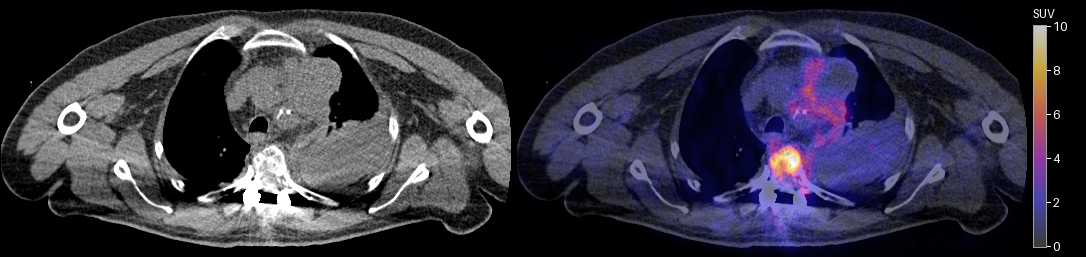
FDG PET/CT, axial slice; left: CT; right: fused PET/CT.
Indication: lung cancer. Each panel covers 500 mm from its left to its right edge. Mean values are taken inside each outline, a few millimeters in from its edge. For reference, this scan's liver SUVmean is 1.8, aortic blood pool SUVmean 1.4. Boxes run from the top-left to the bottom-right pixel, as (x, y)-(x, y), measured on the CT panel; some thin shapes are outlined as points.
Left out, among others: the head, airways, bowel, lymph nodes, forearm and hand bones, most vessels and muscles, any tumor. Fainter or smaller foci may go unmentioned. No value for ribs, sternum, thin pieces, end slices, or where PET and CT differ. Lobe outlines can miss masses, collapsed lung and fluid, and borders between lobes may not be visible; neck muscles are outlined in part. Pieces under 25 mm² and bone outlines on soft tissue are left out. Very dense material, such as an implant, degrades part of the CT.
The slice passes through the chest.
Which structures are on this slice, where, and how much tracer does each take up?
On this slice:
Left upper lobe: (328, 47)-(384, 124); SUVmean 0.5, well below the liver
Right upper lobe: (164, 40)-(247, 187); SUVmean 0.5, well below the liver
Left deep back muscles: (280, 211)-(310, 226); SUVmean 1.4
Right deep back muscles: (224, 204)-(257, 224); SUVmean 1.2
Left humerus: (466, 111)-(491, 142); SUVmean 0.5
Right humerus: (58, 102)-(86, 133); SUVmean 0.8
Left scapula: outline (421, 162) (427, 167) (427, 174) (423, 179) (409, 183) (392, 202) (372, 213) (369, 212) (371, 207) (388, 202)
Right scapula: outline (120, 158) (126, 162) (137, 188) (155, 204) (169, 205) (172, 210) (170, 214) (148, 203) (130, 180) (116, 174) (114, 167); SUVmean 0.7
Sternum: (244, 30)-(304, 52)
Vertebra: (253, 146)-(286, 175)
Right ribs: (186, 33)-(220, 64) and (155, 144)-(162, 158) and (198, 178)-(242, 201) and (172, 179)-(183, 190)
Left ribs: (328, 34)-(357, 59) and (389, 117)-(397, 140) and (368, 173)-(382, 190) and (315, 194)-(336, 204)
Increased uptake in the chest, left of the midline covers (251, 57)-(334, 200) (peak above SUV 10, the top of the scale). A focus of increased uptake lies in the chest, near the midline, next to the right deep back muscles, at (253, 205)-(262, 222); peak SUV 3.0 in this picture.